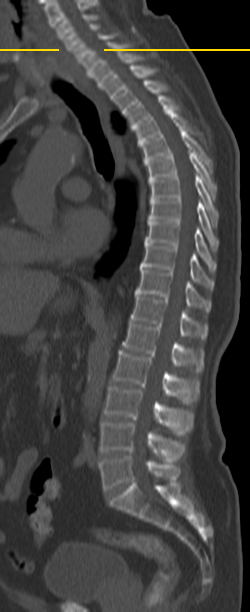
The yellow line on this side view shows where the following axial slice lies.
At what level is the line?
Level: C5.
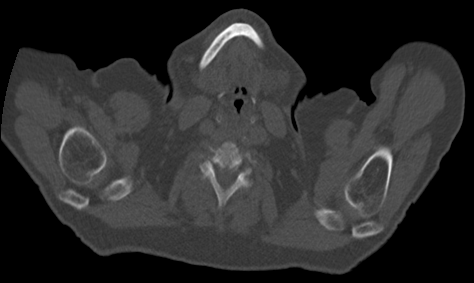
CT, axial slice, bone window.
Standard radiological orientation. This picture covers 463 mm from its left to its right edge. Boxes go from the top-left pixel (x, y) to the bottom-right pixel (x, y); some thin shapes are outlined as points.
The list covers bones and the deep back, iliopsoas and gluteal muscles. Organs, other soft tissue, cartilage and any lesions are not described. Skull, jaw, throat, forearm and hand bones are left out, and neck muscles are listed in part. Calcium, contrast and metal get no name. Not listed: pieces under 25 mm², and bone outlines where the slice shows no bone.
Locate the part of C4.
At (223, 142) to (234, 147).
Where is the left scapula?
At (353, 218) to (381, 238).
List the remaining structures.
Part of C6: outline (206, 161) (210, 162) (214, 178) (224, 191) (246, 168) (251, 168) (251, 172) (245, 176) (251, 182) (250, 186) (238, 187) (223, 206) (218, 206) (214, 185) (210, 178) (204, 177) (200, 167)
Right paraspinal muscles (part): (184, 185) to (213, 218)
Left humerus: (344, 146) to (392, 218)
Left paraspinal muscles (part): (228, 191) to (256, 227)
Right scapula: (60, 189) to (88, 209)
Right clavicle: (103, 178) to (132, 199)
Right humerus: (59, 126) to (106, 184)
Left clavicle: (313, 207) to (344, 228)
C5: (209, 147) to (256, 167)